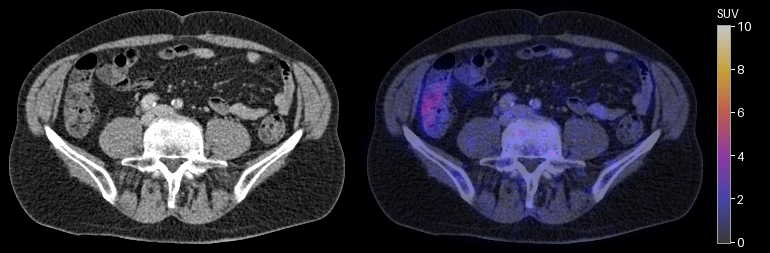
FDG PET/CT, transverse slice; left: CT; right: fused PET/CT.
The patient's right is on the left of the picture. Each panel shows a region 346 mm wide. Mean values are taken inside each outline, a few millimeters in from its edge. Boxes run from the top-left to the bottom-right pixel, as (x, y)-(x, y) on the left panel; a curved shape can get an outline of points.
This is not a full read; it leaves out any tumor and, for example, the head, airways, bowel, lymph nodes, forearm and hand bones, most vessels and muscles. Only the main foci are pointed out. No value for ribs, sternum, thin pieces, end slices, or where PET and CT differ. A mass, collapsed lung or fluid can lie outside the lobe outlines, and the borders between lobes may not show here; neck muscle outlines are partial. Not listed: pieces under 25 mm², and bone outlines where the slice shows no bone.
Lower abdomen, at the iliac crests.
Left common iliac artery: (172, 99)-(183, 109). The right iliac artery is at (141, 93)-(157, 109). Left common iliac vein at (155, 104)-(174, 115). Right common iliac vein: (141, 112)-(153, 125). Left deep back muscles (180, 184)-(228, 222): SUVmean 0.7. Right deep back muscles (120, 178)-(167, 220): SUVmean 0.7. The left gluteus medius is at (258, 159)-(287, 185). Right gluteus medius outline (54, 150) (59, 150) (86, 170) (93, 178) (96, 188) (89, 188) (67, 171) (54, 154): SUVmean 0.9. The left psoas is at (206, 119)-(247, 157), SUVmean 0.8. Right psoas, (100, 118)-(142, 155), SUVmean 1.0. Right iliacus: (77, 149)-(99, 161). Left ilium, outline (300, 129) (302, 134) (293, 148) (266, 166) (242, 200) (237, 202) (234, 189) (241, 175) (276, 152), SUVmean 1.4. Right ilium, outline (44, 126) (50, 127) (67, 147) (108, 173) (116, 189) (113, 203) (103, 197) (97, 181) (85, 168) (49, 140), SUVmean 1.5. The vertebra is at outline (158, 119) (191, 122) (199, 129) (202, 154) (227, 164) (208, 168) (199, 174) (184, 169) (174, 193) (173, 206) (168, 203) (168, 179) (159, 168) (141, 171) (121, 163) (123, 159) (143, 154) (146, 130), SUVmean 1.7.